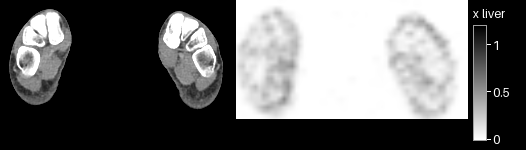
FDG PET/CT, axial slice; left: CT; right: PET, darker meaning more uptake.
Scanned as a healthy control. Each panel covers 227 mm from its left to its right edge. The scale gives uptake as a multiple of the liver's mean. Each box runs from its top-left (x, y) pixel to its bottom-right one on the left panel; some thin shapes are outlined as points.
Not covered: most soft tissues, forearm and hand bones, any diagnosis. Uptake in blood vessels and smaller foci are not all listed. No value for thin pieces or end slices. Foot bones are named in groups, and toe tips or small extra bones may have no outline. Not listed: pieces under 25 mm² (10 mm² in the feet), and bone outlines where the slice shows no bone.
The slice passes through the ankles or feet.
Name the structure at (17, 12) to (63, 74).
Right tarsal bones, mean uptake 0.2 times the liver's.
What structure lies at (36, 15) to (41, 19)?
Right metatarsal bones.
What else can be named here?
Left tarsal bones: (164, 14) to (215, 74); mean uptake 0.2 times the liver's